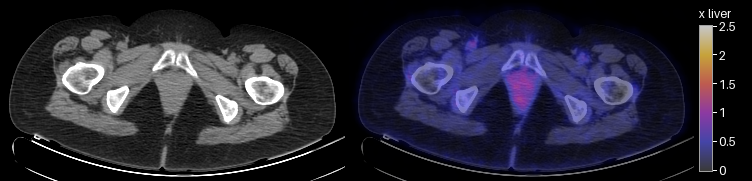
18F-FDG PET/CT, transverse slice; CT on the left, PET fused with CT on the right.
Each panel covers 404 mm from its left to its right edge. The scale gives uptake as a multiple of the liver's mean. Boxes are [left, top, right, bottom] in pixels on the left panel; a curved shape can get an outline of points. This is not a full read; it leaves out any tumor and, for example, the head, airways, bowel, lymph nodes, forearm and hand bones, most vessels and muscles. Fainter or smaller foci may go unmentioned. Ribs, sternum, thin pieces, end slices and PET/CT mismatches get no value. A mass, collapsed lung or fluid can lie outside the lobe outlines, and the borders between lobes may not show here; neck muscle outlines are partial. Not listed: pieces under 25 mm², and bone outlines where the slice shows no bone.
The slice passes through the pelvis.
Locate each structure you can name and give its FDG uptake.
On this slice:
Left gluteus maximus: [199, 107, 287, 145]; mean uptake 0.2 times the liver's
Right gluteus maximus: [51, 92, 135, 135]; mean uptake 0.2 times the liver's
Left iliopsoas: [243, 65, 254, 76]
Right iliopsoas: [95, 48, 110, 64]
Left ischium: [216, 95, 236, 122]; mean uptake 0.4 times the liver's
Left pubic bone: [176, 52, 197, 79]
Right ischium: [106, 86, 128, 112]; mean uptake 0.5 times the liver's
Right pubic bone: [153, 50, 174, 71]
Left femur: [245, 76, 283, 104]; mean uptake 0.2 times the liver's
Right femur: [62, 62, 104, 93]; mean uptake 0.3 times the liver's